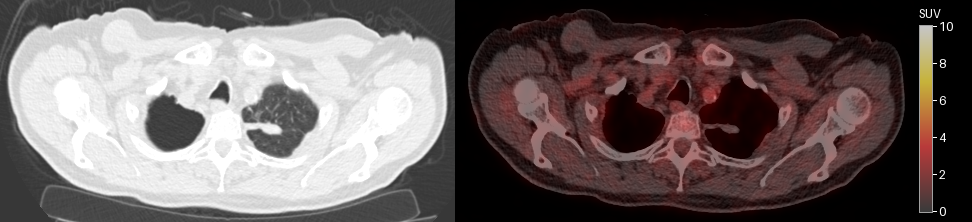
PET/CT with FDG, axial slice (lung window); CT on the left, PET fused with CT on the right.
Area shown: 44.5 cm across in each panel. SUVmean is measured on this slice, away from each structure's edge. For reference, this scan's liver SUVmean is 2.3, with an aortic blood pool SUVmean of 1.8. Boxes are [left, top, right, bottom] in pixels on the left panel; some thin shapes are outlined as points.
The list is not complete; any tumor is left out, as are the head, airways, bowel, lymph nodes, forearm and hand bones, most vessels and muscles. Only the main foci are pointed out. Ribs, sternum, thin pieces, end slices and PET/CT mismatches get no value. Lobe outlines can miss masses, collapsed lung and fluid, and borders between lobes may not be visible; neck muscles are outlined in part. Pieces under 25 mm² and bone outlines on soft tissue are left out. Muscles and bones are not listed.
Lower neck and top of the chest.
On this slice:
- Left upper lobe: [242, 83, 318, 157]; SUVmean 0.6, well below the liver
- Right upper lobe: [145, 93, 203, 151]; SUVmean 0.4, well below the liver
- Left thyroid lobe: [235, 71, 241, 81]